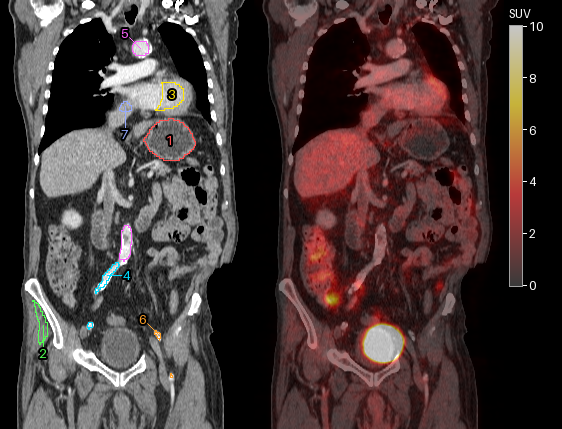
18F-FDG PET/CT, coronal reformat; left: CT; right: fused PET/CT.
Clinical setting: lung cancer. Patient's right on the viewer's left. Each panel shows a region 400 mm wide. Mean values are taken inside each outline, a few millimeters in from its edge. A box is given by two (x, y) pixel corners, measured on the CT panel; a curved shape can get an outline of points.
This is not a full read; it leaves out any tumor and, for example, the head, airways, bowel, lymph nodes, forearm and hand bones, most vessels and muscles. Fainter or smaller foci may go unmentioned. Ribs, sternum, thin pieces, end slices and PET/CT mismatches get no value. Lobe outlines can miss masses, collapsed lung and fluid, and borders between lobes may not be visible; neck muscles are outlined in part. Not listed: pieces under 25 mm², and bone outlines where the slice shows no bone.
The plane lies in the middle of the trunk.
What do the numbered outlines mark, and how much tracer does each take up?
1: stomach with its contents, mean SUV 0.8
2: right gluteus minimus, mean SUV 1.2
3: left ventricle, mean SUV 2.2
4: right iliac or femoral artery
5: aorta, mean SUV 1.6
6: left iliac or femoral artery
7: right atrium
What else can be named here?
Bladder: (101, 328)-(139, 368); peak above the display maximum of SUV 10
Right kidney: (62, 210)-(81, 228)
Liver: (40, 129)-(125, 196) and (133, 122)-(155, 138); mean SUV 2.5
Lower lobe of the right lung: (38, 103)-(109, 153); mean SUV 0.3
Middle lobe of the right lung: (48, 84)-(112, 111); mean SUV 0.4
Upper lobe of the left lung: outline (165, 22) (178, 24) (186, 34) (192, 37) (197, 50) (200, 52) (206, 79) (209, 119) (204, 117) (201, 111) (198, 110) (196, 106) (198, 96) (196, 95) (194, 84) (180, 76) (171, 57) (170, 49) (163, 42) (162, 36) (158, 31) (158, 28); mean SUV 0.5
Upper lobe of the right lung: (50, 19)-(114, 95); mean SUV 0.4
Pancreas: (151, 161)-(169, 177); mean SUV 1.2
Left lobe of the thyroid: (138, 0)-(148, 18)
Heart muscle: outline (166, 75) (183, 77) (191, 84) (193, 92) (189, 108) (183, 113) (172, 115) (171, 117) (157, 115) (155, 111) (164, 111) (165, 109) (177, 107) (184, 100) (184, 88) (175, 81) (161, 81) (162, 77); mean SUV 2.8
Left atrium: (123, 81)-(161, 110); mean SUV 2.2
Left external iliac or femoral vein: outline (151, 335) (155, 337) (159, 345) (162, 362) (165, 367) (165, 377) (161, 377) (159, 374) (158, 356) (149, 342); mean SUV 1.0
Right external iliac vein: (79, 326)-(86, 338)
IVC: (101, 167)-(114, 229) and outline (117, 109) (120, 112) (129, 112) (132, 109) (132, 111) (122, 125) (113, 129) (110, 135) (112, 143) (107, 151) (104, 143) (107, 116) (109, 112); mean SUV 1.9
Portal or splenic vein: (147, 170)-(153, 177)
Pulmonary artery: (107, 58)-(155, 83); mean SUV 1.8
Right gluteus medius: (27, 313)-(36, 340); mean SUV 0.8
Left iliopsoas muscle: (165, 303)-(191, 364); mean SUV 0.6
Right iliopsoas muscle: outline (48, 303) (57, 311) (60, 317) (75, 328) (77, 344) (71, 349) (66, 347) (62, 330) and (49, 365)-(66, 381); mean SUV 1.0
Left pubis: outline (143, 354) (143, 370) (129, 377) (124, 385) (121, 385) (121, 373) (132, 367); mean SUV 1.2
Left iliac bone: (188, 292)-(200, 314); mean SUV 0.5
Right iliac bone: outline (31, 277) (36, 279) (40, 295) (47, 303) (59, 326) (61, 347) (54, 346) (54, 333) (46, 313) (40, 303) (25, 287); mean SUV 1.2
Right pelvic bone: outline (76, 348) (81, 348) (84, 352) (92, 352) (99, 362) (118, 373) (118, 385) (114, 385) (108, 377) (98, 370) (90, 370) (87, 366) (76, 361) (74, 359) (74, 350); mean SUV 1.1
Left clavicle: (162, 0)-(171, 8)
Right clavicle: (82, 0)-(93, 8)
Right humerus: (30, 0)-(62, 20); mean SUV 0.5
Right scapula: (40, 19)-(50, 25)
Right ribs: (80, 19)-(89, 23) and (63, 30)-(72, 35) and (53, 47)-(58, 53) and (49, 62)-(53, 70) and (46, 75)-(50, 83) and (45, 90)-(49, 98) and (43, 105)-(47, 113) and (41, 127)-(44, 136) and (34, 154)-(37, 164) and (29, 189)-(33, 198)
Left ribs: (168, 19)-(179, 23) and (186, 28)-(195, 35) and (198, 45)-(204, 53) and (204, 62)-(209, 68) and (208, 79)-(212, 87) and (208, 94)-(212, 102) and (210, 111)-(215, 121) and (216, 133)-(220, 145) and (221, 165)-(224, 175)
Increased uptake in or close to the bladder lies at (107, 322)-(150, 362); peak above the display maximum of SUV 10.
A focus of increased uptake lies at the edge of the right iliac artery, at (103, 285)-(107, 287); SUV up to 4.4 here.
Further areas of uptake in the abdomen or pelvis: (70, 290)-(84, 306), (55, 245)-(71, 261) and (64, 272)-(76, 280); highest among them: SUV up to 8.1 here.